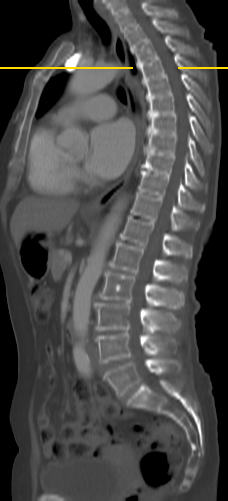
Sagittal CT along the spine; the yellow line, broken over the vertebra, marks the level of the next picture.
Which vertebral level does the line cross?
The slice is at T4.
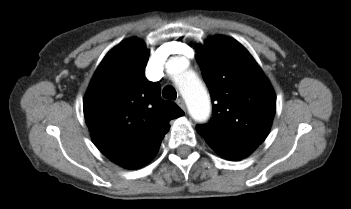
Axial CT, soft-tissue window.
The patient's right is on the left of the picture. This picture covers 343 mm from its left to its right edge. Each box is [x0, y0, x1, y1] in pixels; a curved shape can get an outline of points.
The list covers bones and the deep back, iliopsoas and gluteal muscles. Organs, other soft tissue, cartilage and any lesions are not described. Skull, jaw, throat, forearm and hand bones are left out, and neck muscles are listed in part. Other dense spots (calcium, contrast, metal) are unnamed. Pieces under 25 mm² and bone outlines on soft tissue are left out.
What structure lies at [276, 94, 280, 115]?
Left rib 3.
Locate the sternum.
At [158, 21, 199, 36] and [159, 42, 186, 50].
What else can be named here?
Left scapula: outline 302,123 309,125 310,129 298,138 294,150 286,158 271,166 266,171 263,181 249,185 248,180 291,150 299,125
Right paraspinal muscles: [155, 165, 182, 186]
Right rib 2: [96, 32, 125, 64]
Right rib 5: [124, 145, 168, 178]
Left rib 5: [209, 155, 252, 169]
Right rib 4: [86, 139, 102, 159]
Right scapula: outline 50,125 58,129 59,139 65,153 73,161 88,168 107,182 108,185 94,183 92,175 87,170 74,164 63,154 57,139 46,130
Left rib 2: [235, 36, 262, 66]
Left rib 4: [266, 130, 277, 147]
Left paraspinal muscles: [190, 162, 215, 181]
T4: [169, 119, 195, 147] and [169, 154, 198, 178]
Right rib 3: [76, 96, 83, 124]